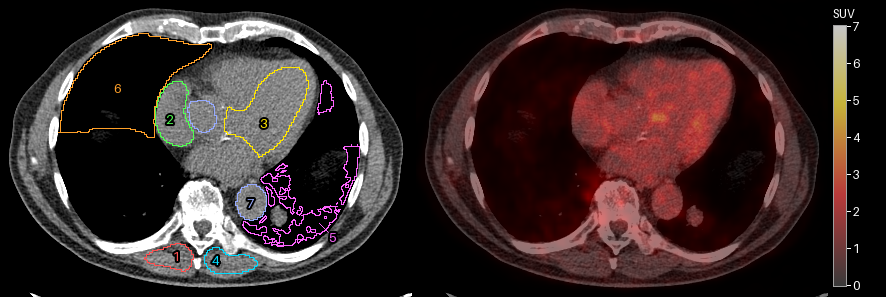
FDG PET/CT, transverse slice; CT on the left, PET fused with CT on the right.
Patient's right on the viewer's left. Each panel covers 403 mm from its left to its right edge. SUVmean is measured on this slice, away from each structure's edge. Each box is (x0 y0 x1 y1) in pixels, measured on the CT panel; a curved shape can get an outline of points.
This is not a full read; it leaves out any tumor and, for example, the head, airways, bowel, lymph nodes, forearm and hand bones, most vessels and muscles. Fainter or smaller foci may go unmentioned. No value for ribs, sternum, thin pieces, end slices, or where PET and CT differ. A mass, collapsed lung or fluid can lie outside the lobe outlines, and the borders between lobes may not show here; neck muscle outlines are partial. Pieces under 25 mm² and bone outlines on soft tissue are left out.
The slice passes through the chest.
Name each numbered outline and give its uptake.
1: right deep back muscles, SUVmean 0.7
2: right atrium, SUVmean 1.6
3: left ventricle, SUVmean 2.0
4: left deep back muscles, SUVmean 0.6
5: left lower lobe
6: right middle lobe, SUVmean 0.5
7: aorta, SUVmean 1.7
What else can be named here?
Right lower lobe: (57 130 174 240); SUVmean 0.4
Left upper lobe: outline 272,38 283,38 310,50 333,70 353,104 356,145 351,143 342,148 338,146 300,156 292,154 304,132 314,122 315,115 331,111 334,97 331,84 326,79 320,82 317,69 310,60 289,46 266,42; SUVmean 0.4
Myocardium: outline 280,60 300,60 308,64 316,78 316,92 296,143 280,159 261,162 260,157 284,139 300,111 309,88 306,72 299,66 281,66 257,84 245,108 232,108 229,101 237,96 255,72; SUVmean 1.9
Left atrium: (189 135 259 176); SUVmean 1.7
Right ventricle: (198 57 274 100); SUVmean 1.4
Sternum: (197 26 227 42)
Vertebrae (parts of three levels): (180 181 236 254) and (184 235 214 253) and (194 258 200 268); SUVmean 1.5
Right ribs: (103 24 131 43) and (58 73 72 100) and (49 118 57 149) and (55 173 68 208) and outline 177,213 181,217 180,226 159,245 129,253 113,253 98,243 131,244 146,240 166,226
Left ribs: (290 32 317 54) and (343 75 356 100) and (360 124 366 154) and (347 175 362 206) and outline 226,217 250,243 272,254 296,254 320,245 305,259 272,259 239,246 233,233 224,227